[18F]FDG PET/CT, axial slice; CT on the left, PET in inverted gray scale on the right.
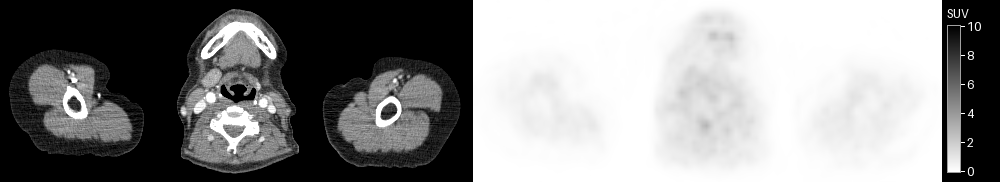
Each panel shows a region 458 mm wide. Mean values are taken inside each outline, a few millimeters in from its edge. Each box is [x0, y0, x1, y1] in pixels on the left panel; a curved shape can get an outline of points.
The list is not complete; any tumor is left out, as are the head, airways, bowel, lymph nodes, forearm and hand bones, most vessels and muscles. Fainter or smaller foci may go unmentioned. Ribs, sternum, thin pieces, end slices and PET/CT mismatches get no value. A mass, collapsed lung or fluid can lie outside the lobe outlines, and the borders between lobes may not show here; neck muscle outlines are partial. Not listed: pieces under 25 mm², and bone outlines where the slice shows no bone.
Level of the middle cervical spine.
| Structure | Location | Uptake |
|---|---|---|
| left humerus | [376, 96, 401, 127] | SUVmean 0.6 |
| right humerus | [63, 86, 86, 118] | SUVmean 0.5 |
| cervical vertebrae (parts of two levels) | [227, 106, 242, 112] and outline 221,111 230,117 240,116 245,111 251,116 249,121 257,122 259,126 259,132 247,133 239,140 236,153 233,149 227,152 229,142 226,137 210,129 210,120 219,120 | - |